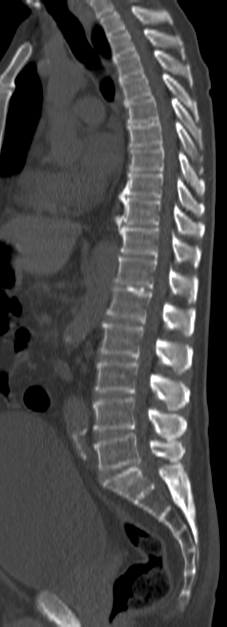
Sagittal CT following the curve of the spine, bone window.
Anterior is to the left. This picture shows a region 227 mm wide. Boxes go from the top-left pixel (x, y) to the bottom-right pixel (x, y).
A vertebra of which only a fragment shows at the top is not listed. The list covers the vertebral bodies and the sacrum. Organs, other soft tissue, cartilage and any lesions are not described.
The T1 vertebra is at (92, 0) to (112, 14) (cut by the top edge). The T2 vertebra is at (103, 15) to (122, 32). T3: (110, 35) to (131, 54). T4 at (117, 56) to (142, 77). The T5 vertebra is at (122, 78) to (150, 99). T6: (129, 100) to (158, 122). The T7 vertebra is at (129, 123) to (161, 146). The T8 vertebra is at (131, 150) to (163, 170). T9: (127, 174) to (161, 197). The T10 vertebra is at (126, 198) to (159, 221). The T11 vertebra is at (122, 228) to (158, 254). T12: (117, 258) to (154, 284). L1 at (110, 288) to (150, 320). The L2 vertebra is at (103, 324) to (142, 355). L3: (97, 363) to (136, 392). The L4 vertebra is at (95, 399) to (134, 428). L5: (96, 434) to (137, 468). Sacrum and coccyx: (103, 465) to (198, 608).